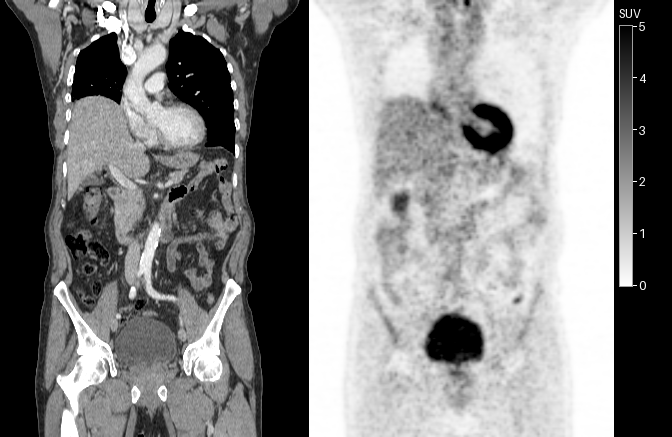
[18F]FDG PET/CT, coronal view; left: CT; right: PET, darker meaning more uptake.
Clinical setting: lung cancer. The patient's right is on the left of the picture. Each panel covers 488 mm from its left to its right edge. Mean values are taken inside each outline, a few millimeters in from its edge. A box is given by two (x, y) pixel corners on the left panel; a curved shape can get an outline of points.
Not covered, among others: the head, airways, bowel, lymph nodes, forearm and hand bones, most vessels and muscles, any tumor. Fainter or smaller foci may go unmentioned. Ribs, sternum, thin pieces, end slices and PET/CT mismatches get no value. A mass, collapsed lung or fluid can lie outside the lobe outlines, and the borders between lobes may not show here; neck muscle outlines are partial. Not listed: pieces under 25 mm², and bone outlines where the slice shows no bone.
The plane lies in the middle of the trunk.
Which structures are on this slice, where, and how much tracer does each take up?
Anatomy and uptake:
Urinary bladder: (115, 321)-(175, 361); peak above SUV 5, the top of the scale
Gallbladder: (81, 176)-(104, 187); SUVmean 1.3
Liver: (67, 98)-(149, 198); SUVmean 2.1
Left lower lobe: (206, 133)-(234, 153); SUVmean 0.4
Right middle lobe: (72, 84)-(78, 100) and (105, 94)-(119, 102)
Left upper lobe: (166, 30)-(234, 136); SUVmean 0.4
Right upper lobe: (72, 34)-(125, 98); SUVmean 0.4
Pancreas: (116, 189)-(142, 228) and (170, 171)-(186, 183); SUVmean 1.8
Stomach: (160, 152)-(198, 170); SUVmean 2.2
Left thyroid lobe: (150, 0)-(171, 29)
Right thyroid lobe: (128, 0)-(147, 29); SUVmean 1.9 away from the focus
Myocardium: outline (176, 101) (187, 103) (196, 109) (204, 120) (205, 136) (202, 142) (195, 147) (168, 149) (157, 140) (155, 126) (161, 131) (163, 138) (168, 143) (191, 143) (199, 136) (199, 122) (192, 113) (182, 108) (168, 108) (171, 103); above SUV 5, the top of the scale
Right atrium: (120, 99)-(154, 143); SUVmean 2.4
Left ventricle: (153, 109)-(198, 143); above SUV 5, the top of the scale
Aorta: (126, 43)-(165, 119) and (139, 221)-(160, 267); SUVmean 1.8
Left iliac artery: outline (145, 268) (151, 270) (149, 277) (151, 278) (152, 288) (160, 294) (172, 294) (176, 298) (175, 301) (166, 297) (153, 297) (145, 290) and (178, 317)-(181, 323); SUVmean 1.8
Right iliac artery: (129, 285)-(135, 297) and (116, 313)-(119, 318)
Right common iliac artery: (136, 268)-(143, 277)
Left external iliac vein: (178, 328)-(185, 340)
Right iliac vein: (110, 319)-(116, 331)
Right common iliac vein: (127, 278)-(132, 282)
Inferior vena cava: (124, 240)-(139, 277) and (136, 141)-(144, 149); SUVmean 1.2
Portal and splenic vein: outline (108, 165) (114, 165) (137, 188) (129, 190) (122, 187) (113, 177) and (164, 180)-(172, 187); SUVmean 1.9
Pulmonary artery: (144, 73)-(163, 93); SUVmean 1.7
Left gluteus medius: (232, 300)-(248, 357); SUVmean 0.8
Right gluteus medius: (45, 309)-(62, 370); SUVmean 0.8
Left gluteus minimus: (222, 309)-(237, 363); SUVmean 0.9
Right gluteus minimus: (61, 308)-(74, 359); SUVmean 0.8
Left iliopsoas: (178, 291)-(222, 340) and (211, 373)-(229, 402); SUVmean 1.0
Right iliopsoas: (73, 285)-(116, 340) and (79, 394)-(85, 404); SUVmean 1.0
Left ilium and acetabulum: outline (227, 279) (232, 279) (240, 290) (235, 294) (231, 303) (228, 304) (222, 317) (217, 334) (218, 353) (205, 353) (196, 361) (194, 359) (189, 374) (186, 374) (185, 369) (182, 368) (183, 353) (190, 343) (202, 337) (211, 319) (215, 316) (226, 290); SUVmean 1.4
Left pubic bone: (157, 384)-(165, 400); SUVmean 1.3
Right ilium and acetabulum: outline (59, 281) (63, 281) (67, 297) (83, 322) (98, 339) (108, 345) (116, 369) (116, 374) (113, 376) (105, 361) (103, 363) (96, 357) (80, 357) (81, 354) (77, 352) (79, 341) (75, 326) (67, 309) (54, 293) (54, 287); SUVmean 1.4
Right inferior pubic (ischiopubic) ramus: (131, 386)-(139, 402); SUVmean 1.2
Left clavicle: (185, 6)-(196, 16)
Right clavicle: (103, 2)-(114, 12); SUVmean 0.6
Left femur: (194, 354)-(221, 382); SUVmean 0.8
Right femur: (57, 354)-(105, 436); SUVmean 0.9
Right humerus: (49, 0)-(58, 7)
Right ribs: (108, 23)-(119, 33) and (91, 36)-(97, 40) and (73, 49)-(79, 55) and (68, 66)-(74, 78) and (67, 77)-(71, 85) and (66, 94)-(69, 102) and (66, 111)-(69, 121) and (64, 131)-(67, 143) and (63, 163)-(65, 175)
Left ribs: (182, 24)-(195, 35) and (203, 34)-(210, 42) and (220, 49)-(225, 55) and (227, 64)-(231, 72) and (230, 81)-(235, 89) and (233, 99)-(237, 110) and (234, 118)-(238, 130) and (235, 144)-(238, 157) and (233, 174)-(235, 187)
Focal uptake in the lower neck, near the midline, next to the left thyroid lobe, at (154, 0)-(160, 7): peak above SUV 5, the top of the scale. Focal uptake in the lower neck, near the midline, at (141, 0)-(146, 3): peak SUV 3.5 in this picture. There is a focus of increased uptake in the chest, right of the midline (peak SUV 3.2 in this picture), at (133, 36)-(139, 40). A focus of increased uptake lies in the left thyroid lobe, at (163, 15)-(168, 18); peak SUV 3.0 in this picture. There is a focus of increased uptake in the right thyroid lobe (peak SUV 3.0 in this picture), at (134, 24)-(141, 25).
There is also increased uptake at (89, 199)-(94, 202) (peak SUV 4.2 in this picture).